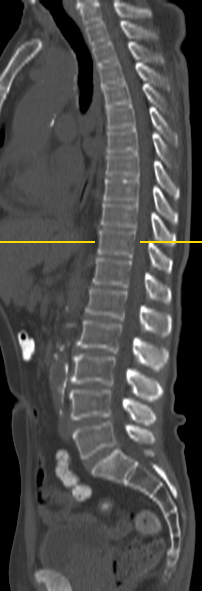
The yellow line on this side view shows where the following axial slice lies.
The slice is at T11.
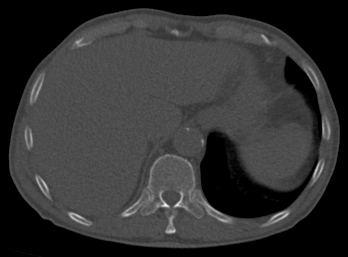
Transverse CT slice, bone window.
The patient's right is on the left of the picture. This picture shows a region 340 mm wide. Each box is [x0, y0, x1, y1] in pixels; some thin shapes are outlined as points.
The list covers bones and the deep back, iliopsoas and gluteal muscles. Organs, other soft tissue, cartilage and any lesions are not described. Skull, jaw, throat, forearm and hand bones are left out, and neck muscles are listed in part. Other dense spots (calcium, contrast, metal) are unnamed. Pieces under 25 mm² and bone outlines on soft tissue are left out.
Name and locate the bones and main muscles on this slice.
The part of T10 is at [165, 212, 175, 232]. T11 vertebra: [141, 155, 203, 217]. The left 7th rib is at [302, 62, 318, 88]. The left 8th rib is at [322, 113, 329, 138]. The left 9th rib is at [312, 159, 324, 183]. Left 10th rib at [262, 209, 289, 226]. The left 11th rib is at outline 196,190 209,206 234,219 234,222 222,222 208,214 195,200 194,193. The right 6th rib is at [75, 39, 80, 46]. Right 7th rib at [30, 72, 44, 101]. The right 8th rib is at [25, 126, 32, 148]. Right 9th rib at [35, 175, 50, 198]. Right 10th rib at [67, 212, 91, 225]. The right 11th rib is at [119, 190, 148, 217]. Left deep back muscles at [176, 215, 229, 237]. The right deep back muscles are at [116, 215, 164, 234].